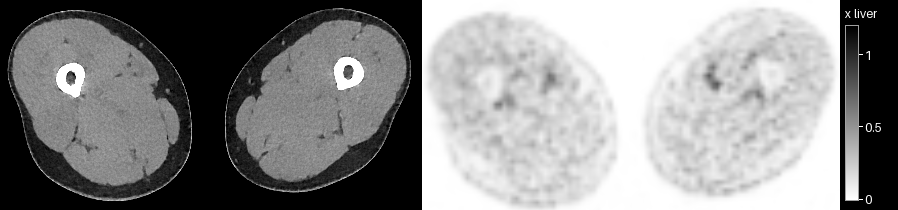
FDG PET/CT, axial slice; left: CT; right: PET, darker meaning more uptake.
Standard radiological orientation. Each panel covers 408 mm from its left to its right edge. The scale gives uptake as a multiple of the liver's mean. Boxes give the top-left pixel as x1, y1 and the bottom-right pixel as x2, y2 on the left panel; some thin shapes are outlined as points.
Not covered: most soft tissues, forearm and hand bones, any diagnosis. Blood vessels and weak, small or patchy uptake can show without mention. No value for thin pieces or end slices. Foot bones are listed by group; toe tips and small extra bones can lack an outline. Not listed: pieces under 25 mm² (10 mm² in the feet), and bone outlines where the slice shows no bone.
Thigh level.
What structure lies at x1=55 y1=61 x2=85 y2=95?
Right femur, about 0.1 x liver.
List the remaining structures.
Left femur: x1=333 y1=55 x2=365 y2=89; about 0.1 x liver